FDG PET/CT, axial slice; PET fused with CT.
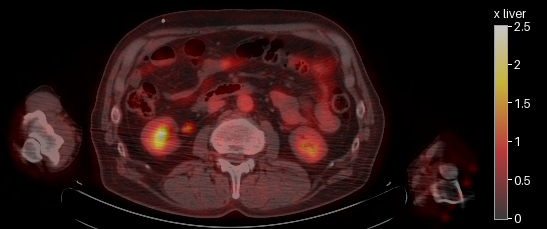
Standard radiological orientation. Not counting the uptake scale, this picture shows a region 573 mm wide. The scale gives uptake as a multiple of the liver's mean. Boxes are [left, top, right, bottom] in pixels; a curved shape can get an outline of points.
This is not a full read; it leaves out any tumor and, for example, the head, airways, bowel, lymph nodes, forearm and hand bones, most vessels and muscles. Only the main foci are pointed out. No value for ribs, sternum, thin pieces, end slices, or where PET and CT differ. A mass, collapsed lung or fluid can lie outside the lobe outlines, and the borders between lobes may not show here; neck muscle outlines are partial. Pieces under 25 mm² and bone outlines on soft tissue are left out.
Abdominal level.
| Structure | Location | Uptake |
|---|---|---|
| left kidney | [288, 127, 327, 162] | mean uptake 0.9 times the liver's |
| right kidney | [141, 117, 180, 154] | mean uptake 1.1 times the liver's |
| aorta | [237, 94, 253, 111] | mean uptake 0.8 times the liver's |
| inferior vena cava | [208, 100, 223, 112] | - |
| left deep back muscles | [242, 169, 306, 206] | mean uptake 0.3 times the liver's |
| right deep back muscles | [166, 172, 229, 206] | mean uptake 0.3 times the liver's |
| left psoas | [264, 125, 277, 158] | - |
| right psoas | [194, 128, 208, 156] | mean uptake 0.3 times the liver's |
| right humerus | [24, 111, 62, 164] | mean uptake 0.2 times the liver's |
| vertebrae (parts of two levels) | [211, 119, 262, 154] and [249, 160, 253, 168] and [222, 163, 248, 198] | - |
| right ribs | [111, 108, 119, 122] and [118, 143, 124, 155] | - |
| left ribs | [357, 103, 364, 117] and [352, 139, 358, 151] | - |
Increased uptake in or close to the right kidney lies at [157, 131, 164, 140]; peak above 2.5 times the liver's mean, the top of the scale.